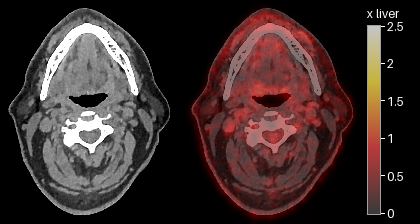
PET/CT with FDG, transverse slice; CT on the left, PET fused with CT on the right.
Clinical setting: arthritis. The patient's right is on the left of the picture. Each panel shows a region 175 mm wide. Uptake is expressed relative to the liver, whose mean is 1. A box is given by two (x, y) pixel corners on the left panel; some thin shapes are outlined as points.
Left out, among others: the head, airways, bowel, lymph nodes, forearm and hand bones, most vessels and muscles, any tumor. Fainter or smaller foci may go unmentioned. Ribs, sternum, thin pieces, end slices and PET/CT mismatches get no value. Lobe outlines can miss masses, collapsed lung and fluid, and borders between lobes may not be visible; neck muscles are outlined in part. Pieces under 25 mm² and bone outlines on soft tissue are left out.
Level of the upper cervical spine.
[{"structure": "cervical vertebra", "location": "(60, 116)-(116, 157)", "uptake": "mean uptake 0.4 times the liver's"}]